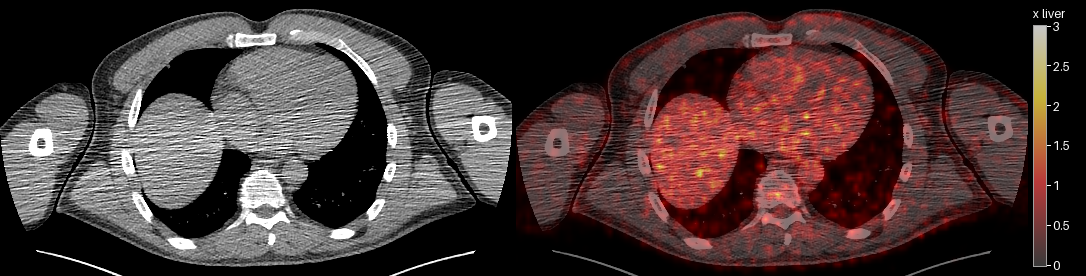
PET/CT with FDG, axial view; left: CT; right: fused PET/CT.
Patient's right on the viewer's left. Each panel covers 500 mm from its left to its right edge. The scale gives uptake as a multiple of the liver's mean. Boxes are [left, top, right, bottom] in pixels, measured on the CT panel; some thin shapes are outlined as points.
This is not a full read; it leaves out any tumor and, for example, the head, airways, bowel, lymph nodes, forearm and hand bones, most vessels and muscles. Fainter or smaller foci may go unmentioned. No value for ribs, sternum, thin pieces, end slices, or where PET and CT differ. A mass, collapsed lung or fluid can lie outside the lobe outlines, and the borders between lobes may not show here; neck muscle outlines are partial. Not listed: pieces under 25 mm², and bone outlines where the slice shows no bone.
Lower chest and upper abdomen.
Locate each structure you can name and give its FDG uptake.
Structures:
Liver: [136, 96, 220, 205]; mean uptake on this slice 1.0 times the whole liver's mean
Left lower lobe: [295, 148, 384, 227]; mean uptake 0.4 times the liver's
Right lower lobe: [146, 148, 249, 238]; mean uptake 0.4 times the liver's
Right middle lobe: [140, 48, 240, 113]; mean uptake 0.2 times the liver's
Left upper lobe: outline 316,43 326,43 343,51 366,74 383,110 386,150 377,147 355,147 346,152 335,150 358,113 358,83 343,59; mean uptake 0.2 times the liver's
Myocardium: outline 320,58 340,61 350,69 356,81 356,102 353,114 336,142 325,150 306,154 298,146 322,140 345,110 348,96 345,77 333,66 320,66 305,78 293,97 275,106 271,113 269,107 275,95 300,69; mean uptake 0.6 times the liver's
Left atrium: [255, 123, 296, 151]; mean uptake 1.0 times the liver's
Right atrium: [214, 92, 263, 145]; mean uptake 0.8 times the liver's
Left ventricle: [271, 67, 347, 145]; mean uptake 0.8 times the liver's
Right ventricle: [234, 49, 319, 111]; mean uptake 0.8 times the liver's
Aorta: [282, 160, 307, 185]; mean uptake 0.9 times the liver's
Left deep back muscles: [275, 224, 319, 250]; mean uptake 0.4 times the liver's
Right deep back muscles: [218, 226, 265, 251]; mean uptake 0.3 times the liver's
Left humerus: [471, 115, 496, 141]; mean uptake 0.2 times the liver's
Right humerus: [28, 128, 53, 156]; mean uptake 0.3 times the liver's
Sternum: [236, 33, 277, 46]
Vertebrae (parts of two levels): [241, 171, 283, 207] and [246, 214, 287, 228] and [269, 234, 274, 243]; mean uptake 0.7 times the liver's
Right ribs: [129, 89, 140, 123] and [121, 151, 133, 171] and [132, 192, 150, 219] and [230, 204, 247, 227] and [167, 238, 194, 248]
Left ribs: outline 339,40 364,60 373,74 374,82 348,54 337,48 340,46 and [388, 124, 396, 143] and [385, 161, 396, 180] and [369, 200, 384, 219] and [332, 229, 353, 237]